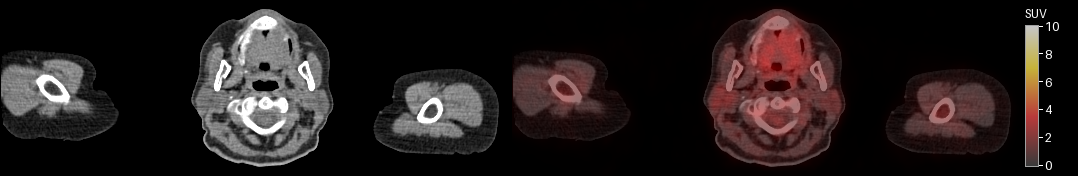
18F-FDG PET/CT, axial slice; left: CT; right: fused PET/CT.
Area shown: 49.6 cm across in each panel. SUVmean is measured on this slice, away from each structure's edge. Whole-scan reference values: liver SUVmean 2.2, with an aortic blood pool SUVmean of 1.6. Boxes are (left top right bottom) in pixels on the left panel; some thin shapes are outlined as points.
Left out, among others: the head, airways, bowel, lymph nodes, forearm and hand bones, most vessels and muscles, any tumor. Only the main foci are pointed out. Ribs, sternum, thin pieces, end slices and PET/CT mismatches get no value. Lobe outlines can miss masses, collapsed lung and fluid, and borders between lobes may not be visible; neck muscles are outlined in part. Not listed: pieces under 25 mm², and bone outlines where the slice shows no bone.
Level of the upper cervical spine.
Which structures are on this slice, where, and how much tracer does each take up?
The left humerus is at (417 98 441 123), SUVmean 1.7. Right humerus (37 75 69 103): SUVmean 1.4. The cervical vertebrae (parts of two levels) are at outline 248,98 254,98 256,102 248,114 249,121 263,130 281,121 282,124 274,132 258,133 244,123 239,113 228,109 232,101 and (275 98 287 112) and (260 98 274 107).
A focus of increased uptake lies at the level of the upper neck, near the midline, in front of the spine, at (248 46 261 69); peak SUV 3.5 in this picture. A focus of increased uptake lies at the level of the upper neck, over 4 cm in front of the spine, at (265 34 287 67); peak SUV 3.3 in this picture.